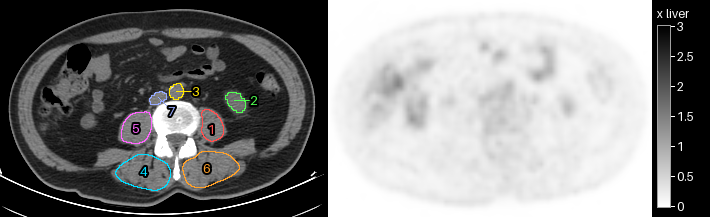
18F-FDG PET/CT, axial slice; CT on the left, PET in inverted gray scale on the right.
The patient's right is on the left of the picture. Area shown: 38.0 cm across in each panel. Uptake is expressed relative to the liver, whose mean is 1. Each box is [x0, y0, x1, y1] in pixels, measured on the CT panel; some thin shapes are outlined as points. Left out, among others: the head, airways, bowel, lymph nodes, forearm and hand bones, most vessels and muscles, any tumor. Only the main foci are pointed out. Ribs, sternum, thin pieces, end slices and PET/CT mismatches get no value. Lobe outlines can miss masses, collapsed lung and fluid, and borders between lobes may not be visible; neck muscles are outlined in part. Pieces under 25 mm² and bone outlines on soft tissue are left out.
Abdomen.
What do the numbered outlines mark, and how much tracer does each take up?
1: left psoas, mean uptake 0.2 times the liver's
2: left kidney
3: aorta
4: right deep back muscles, mean uptake 0.3 times the liver's
5: right psoas, mean uptake 0.3 times the liver's
6: left deep back muscles, mean uptake 0.3 times the liver's
7: inferior vena cava
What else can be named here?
Vertebrae (parts of two levels): [153, 102, 199, 155] and [186, 138, 196, 155] and [179, 145, 190, 157] and [160, 146, 171, 155] and [173, 160, 179, 179]